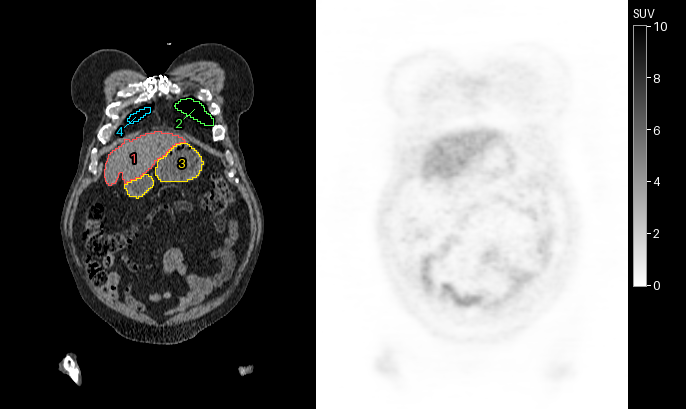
FDG PET/CT, coronal reformat; left: CT; right: PET, darker meaning more uptake.
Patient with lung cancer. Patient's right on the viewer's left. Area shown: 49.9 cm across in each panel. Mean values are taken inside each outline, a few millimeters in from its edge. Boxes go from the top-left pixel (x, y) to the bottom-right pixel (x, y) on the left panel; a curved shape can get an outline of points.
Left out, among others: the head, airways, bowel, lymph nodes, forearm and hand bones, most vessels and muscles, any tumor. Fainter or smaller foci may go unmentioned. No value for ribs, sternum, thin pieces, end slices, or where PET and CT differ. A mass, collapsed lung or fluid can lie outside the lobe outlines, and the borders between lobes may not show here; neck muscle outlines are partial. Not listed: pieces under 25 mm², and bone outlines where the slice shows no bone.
The plane lies in the front part of the trunk.
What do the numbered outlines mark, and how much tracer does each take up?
1: liver, mean SUV 2.7
2: upper lobe of the left lung
3: stomach with its contents, mean SUV 1.0
4: middle lobe of the right lung
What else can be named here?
Sternum: (144, 77) to (170, 98)
Right ribs: (106, 103) to (115, 113) and (97, 128) to (106, 140)
Left ribs: (202, 90) to (211, 98) and (211, 105) to (218, 113) and (213, 126) to (223, 140)